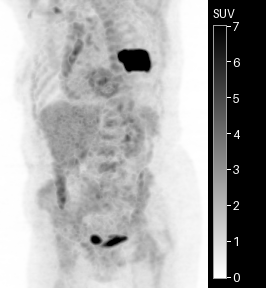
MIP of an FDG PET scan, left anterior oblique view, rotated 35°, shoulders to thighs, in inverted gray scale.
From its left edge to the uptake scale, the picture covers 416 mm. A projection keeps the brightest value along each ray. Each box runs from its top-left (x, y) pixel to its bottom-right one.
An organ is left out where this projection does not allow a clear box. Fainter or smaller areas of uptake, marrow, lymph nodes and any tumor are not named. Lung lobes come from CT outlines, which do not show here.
Organs that stand out:
Heart: (58, 58) to (123, 107); peak SUV 4.8 in this picture
Liver: (36, 99) to (108, 171); projected value about SUV 2.6
Spleen: (116, 102) to (160, 140); projected value about SUV 2.0
Left kidney: (115, 112) to (149, 164); peak SUV 4.7 in this picture
Urinary bladder: (83, 233) to (129, 251); peak over SUV 7, where the scale ends
Increased uptake in the chest, left of the midline covers (116, 47) to (152, 73) (peak over SUV 7, where the scale ends). A focus of increased uptake lies in the chest, near the midline, at (72, 38) to (83, 56); peak SUV 5.1 in this picture. A focus of increased uptake lies in the lower neck or upper chest, right of the midline, at (53, 7) to (61, 14); peak SUV 4.4 in this picture. There is a focus of increased uptake in the chest, near the midline (peak SUV 3.6 in this picture), at (62, 59) to (72, 77). A focus of increased uptake lies in the chest, near the midline, at (72, 22) to (84, 38); peak SUV 3.5 in this picture. A focus of increased uptake lies in the chest, near the midline, at (85, 35) to (92, 45); peak SUV 3.3 in this picture.
Further increased uptake at (89, 235) to (102, 245) and (57, 187) to (66, 203) (brightest of these: peak over SUV 7, where the scale ends) lies outside the named organs, though on this projection it may overlap them.